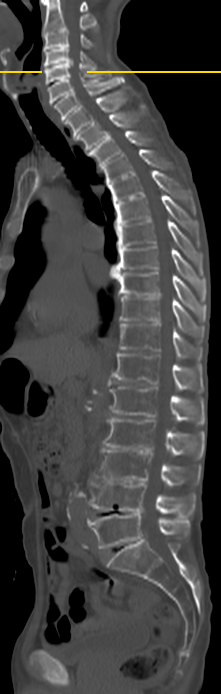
Sagittal CT along the spine; the yellow line, broken over the vertebra, marks the level of the next picture.
The slice is at C5.
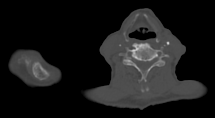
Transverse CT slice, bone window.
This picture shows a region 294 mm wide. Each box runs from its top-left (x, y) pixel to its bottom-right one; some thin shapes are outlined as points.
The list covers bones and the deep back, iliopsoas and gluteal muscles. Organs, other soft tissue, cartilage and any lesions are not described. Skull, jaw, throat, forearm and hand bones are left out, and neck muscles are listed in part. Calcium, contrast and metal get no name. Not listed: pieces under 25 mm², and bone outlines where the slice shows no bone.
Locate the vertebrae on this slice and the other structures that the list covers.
On this slice:
- C5 vertebra: outline (135, 43) (146, 43) (157, 50) (163, 45) (163, 53) (168, 55) (160, 58) (165, 61) (165, 64) (149, 69) (146, 80) (139, 80) (141, 73) (138, 69) (133, 65) (124, 64) (122, 60) (124, 56) (119, 55) (126, 51) (126, 46) (128, 49) (134, 49)
- Right clavicle: (32, 62) to (48, 78)
- Right scapula: (25, 59) to (30, 66)